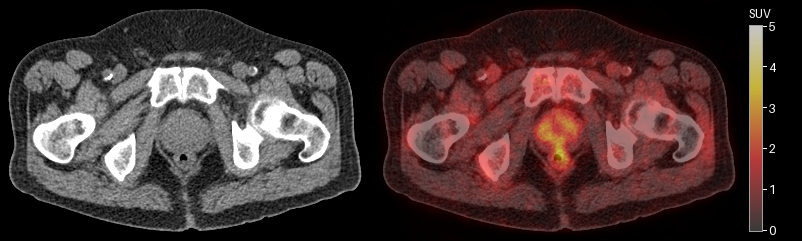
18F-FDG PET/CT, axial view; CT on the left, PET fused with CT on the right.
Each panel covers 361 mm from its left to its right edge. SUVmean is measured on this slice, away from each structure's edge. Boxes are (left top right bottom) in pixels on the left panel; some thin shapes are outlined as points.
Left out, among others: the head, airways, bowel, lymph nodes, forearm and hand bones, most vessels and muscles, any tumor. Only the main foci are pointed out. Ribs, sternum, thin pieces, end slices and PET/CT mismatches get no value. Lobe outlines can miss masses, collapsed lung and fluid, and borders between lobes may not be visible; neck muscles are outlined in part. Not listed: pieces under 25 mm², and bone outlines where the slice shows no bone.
The slice passes through the pelvis.
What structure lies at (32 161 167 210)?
Right gluteus maximus, mean SUV 0.7.
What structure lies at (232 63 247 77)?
Left femoral vein.
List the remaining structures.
Left iliopsoas muscle: (262 69 298 103); mean SUV 1.0
Left gluteus maximus: (203 157 336 211); mean SUV 0.7
Left pubis: (182 68 221 103); mean SUV 1.4
Right femoral vein: (114 66 125 79)
Left femoral artery: (248 66 256 74)
Right ischium: (105 134 135 180); mean SUV 1.2
Right femoral artery: (103 69 111 79)
Left femur: (251 97 329 161); mean SUV 0.7
Right pubis: (149 68 181 107); mean SUV 1.7
Right femur: (34 112 95 162); mean SUV 0.6
Right iliopsoas muscle: (77 81 98 108); mean SUV 0.9
Left ischium: (232 121 262 168); mean SUV 0.9